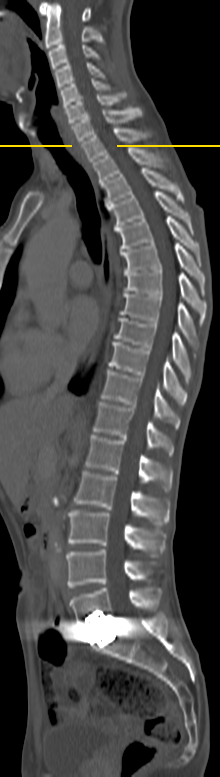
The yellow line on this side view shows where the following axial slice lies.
The line crosses the T1 vertebral body.
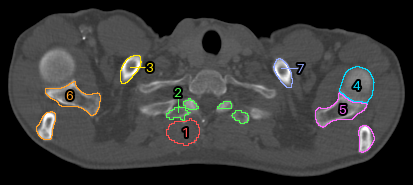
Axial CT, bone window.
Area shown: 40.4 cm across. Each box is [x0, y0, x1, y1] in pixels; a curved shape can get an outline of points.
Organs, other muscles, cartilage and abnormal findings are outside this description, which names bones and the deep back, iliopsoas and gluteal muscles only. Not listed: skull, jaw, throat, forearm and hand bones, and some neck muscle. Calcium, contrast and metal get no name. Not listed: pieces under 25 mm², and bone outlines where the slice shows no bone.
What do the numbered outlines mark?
1: right deep back muscles
2: T2 vertebra
3: right clavicle
4: left humerus
5: left scapula
6: right scapula
7: left clavicle
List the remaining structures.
T1 vertebra: [189, 70, 225, 95] and [217, 109, 228, 112]
Left 1st rib: [230, 79, 274, 97]
Left 2nd rib: [249, 109, 267, 117]
Right 1st rib: [140, 79, 184, 92]
Right 2nd rib: [140, 100, 175, 114]
Right humerus: [38, 46, 76, 87]
Left deep back muscles: [211, 120, 244, 148]